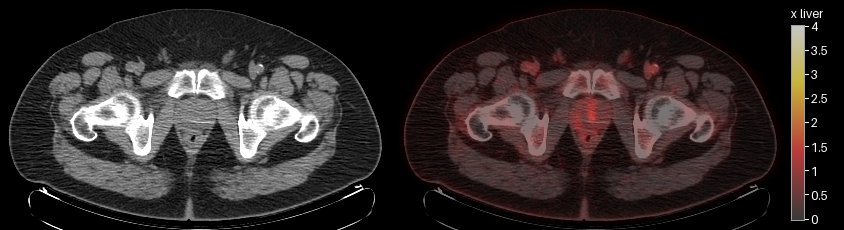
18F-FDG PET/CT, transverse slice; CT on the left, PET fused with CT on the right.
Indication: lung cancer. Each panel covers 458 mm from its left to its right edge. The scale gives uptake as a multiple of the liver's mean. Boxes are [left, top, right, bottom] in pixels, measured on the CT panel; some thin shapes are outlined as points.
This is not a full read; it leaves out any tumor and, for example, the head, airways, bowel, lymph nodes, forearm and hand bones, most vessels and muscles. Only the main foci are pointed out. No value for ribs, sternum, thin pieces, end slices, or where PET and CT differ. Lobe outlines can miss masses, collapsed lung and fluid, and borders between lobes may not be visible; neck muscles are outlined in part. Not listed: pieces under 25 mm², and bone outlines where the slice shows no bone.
Pelvic level.
On this slice:
- Left femoral artery: [256, 65, 263, 73]
- Right femoral artery: [126, 62, 134, 71]
- Left femoral vein: [249, 66, 256, 77]
- Right femoral vein: [135, 64, 143, 73]
- Left gluteus maximus: [212, 140, 332, 199]; about 0.2 x liver
- Right gluteus maximus: [57, 140, 169, 197]; about 0.2 x liver
- Left iliopsoas muscle: [268, 68, 293, 99]; about 0.3 x liver
- Right iliopsoas muscle: [99, 67, 122, 90]; about 0.3 x liver
- Left acetabulum and ischium: [238, 113, 266, 157]; about 0.4 x liver
- Left pubis: [197, 70, 223, 98]; about 0.5 x liver
- Right acetabulum and ischium: [125, 114, 152, 155]; about 0.5 x liver
- Right pubis: [168, 70, 194, 97]; about 0.5 x liver
- Left femur: [250, 94, 318, 141]; about 0.2 x liver
- Right femur: [71, 92, 140, 140]; about 0.2 x liver